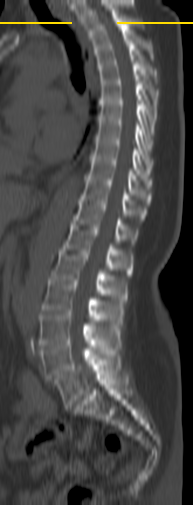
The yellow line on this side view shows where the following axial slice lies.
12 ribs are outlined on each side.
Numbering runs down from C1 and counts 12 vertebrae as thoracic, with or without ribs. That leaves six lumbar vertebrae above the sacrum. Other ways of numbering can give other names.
The slice is at T2.
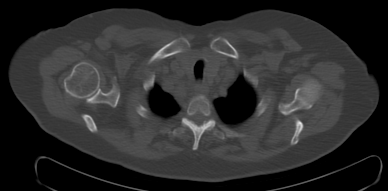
Transverse CT slice, bone window.
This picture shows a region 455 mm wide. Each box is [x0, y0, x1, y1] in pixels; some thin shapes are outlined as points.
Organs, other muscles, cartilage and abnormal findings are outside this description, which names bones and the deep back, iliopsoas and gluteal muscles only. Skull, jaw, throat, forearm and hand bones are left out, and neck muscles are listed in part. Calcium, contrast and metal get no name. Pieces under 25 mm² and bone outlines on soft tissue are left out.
[{"structure": "T2 vertebra", "location": "[187, 97, 210, 115] and outline 183,119 198,127 212,121 214,123 210,129 205,129 202,132 195,149 193,149 193,131 183,123"}, {"structure": "part of T3", "location": "[214, 131, 224, 138] and [173, 128, 182, 133]"}, {"structure": "left 1st rib", "location": "[244, 69, 257, 89]"}, {"structure": "left 2nd rib", "location": "[256, 100, 266, 116]"}, {"structure": "left 3rd rib", "location": "[221, 127, 242, 136]"}, {"structure": "right 1st rib", "location": "[144, 75, 153, 90]"}, {"structure": "right 2nd rib", "location": "[138, 106, 148, 117]"}, {"structure": "left clavicle", "location": "[211, 38, 240, 59]"}, {"structure": "right clavicle", "location": "[148, 39, 187, 64]"}, {"structure": "left humerus", "location": "[296, 77, 323, 105]"}, {"structure": "right humerus", "location": "[64, 62, 100, 99]"}, {"structure": "left scapula", "location": "[278, 91, 311, 114] and [291, 118, 303, 143]"}, {"structure": "right scapula", "location": "[86, 83, 119, 106] and [81, 114, 96, 130]"}, {"structure": "left deep back muscles", "location": "[202, 132, 221, 148]"}, {"structure": "right deep back muscles", "location": "[170, 128, 192, 146]"}]